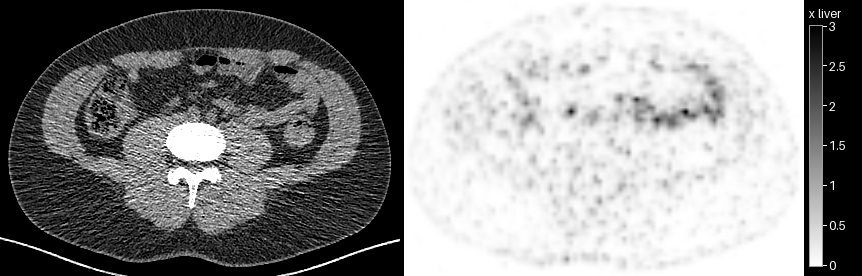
FDG PET/CT, axial view; CT on the left, PET in inverted gray scale on the right.
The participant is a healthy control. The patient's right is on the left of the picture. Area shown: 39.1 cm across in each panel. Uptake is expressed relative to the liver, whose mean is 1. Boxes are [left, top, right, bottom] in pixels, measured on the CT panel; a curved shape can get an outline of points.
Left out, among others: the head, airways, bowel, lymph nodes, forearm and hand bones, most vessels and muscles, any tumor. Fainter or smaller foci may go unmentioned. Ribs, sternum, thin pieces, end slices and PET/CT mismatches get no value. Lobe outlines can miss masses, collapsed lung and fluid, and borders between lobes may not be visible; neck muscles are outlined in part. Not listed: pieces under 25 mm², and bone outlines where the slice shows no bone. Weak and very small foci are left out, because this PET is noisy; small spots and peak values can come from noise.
Abdominal level.
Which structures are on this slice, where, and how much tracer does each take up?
Outlined structures:
- Left common iliac artery: [206, 110, 216, 122]
- Right common iliac artery: [187, 106, 199, 117]
- Left deep back muscles: [198, 178, 265, 231]; mean uptake 0.2 times the liver's
- Right deep back muscles: [127, 177, 186, 226]; mean uptake 0.2 times the liver's
- Left psoas: [224, 121, 268, 168]; mean uptake 0.2 times the liver's
- Right psoas: [123, 117, 168, 165]; mean uptake 0.2 times the liver's
- Vertebrae (parts of two levels): [167, 123, 225, 160] and outline 178,167 192,174 211,169 216,175 216,180 203,177 197,183 193,206 189,206 190,190 186,178 181,176 176,182 170,182 and [169, 172, 173, 180]; mean uptake 0.3 times the liver's